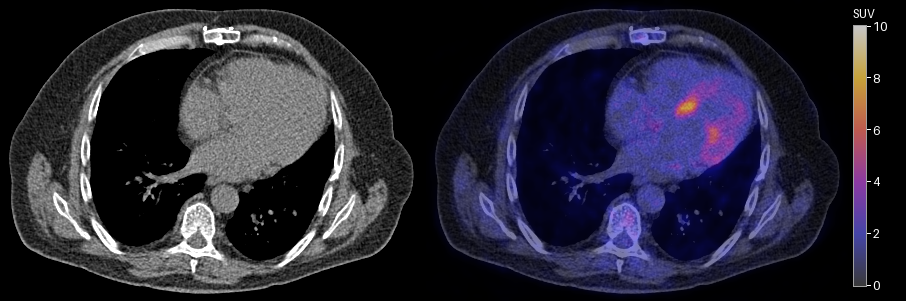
PET/CT with FDG, axial view; left: CT; right: fused PET/CT.
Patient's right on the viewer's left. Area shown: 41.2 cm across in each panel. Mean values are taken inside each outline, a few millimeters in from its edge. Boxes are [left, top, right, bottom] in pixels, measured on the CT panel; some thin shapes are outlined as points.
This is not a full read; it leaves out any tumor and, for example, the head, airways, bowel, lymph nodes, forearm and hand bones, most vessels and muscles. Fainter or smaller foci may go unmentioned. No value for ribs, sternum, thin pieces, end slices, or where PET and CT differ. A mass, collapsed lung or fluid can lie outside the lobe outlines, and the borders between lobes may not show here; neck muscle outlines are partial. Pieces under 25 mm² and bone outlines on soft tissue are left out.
Chest.
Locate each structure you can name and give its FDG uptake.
The left lower lobe is at [227, 141, 334, 260], SUVmean about 0.8. Right lower lobe, [91, 116, 203, 246], SUVmean about 0.7. The right middle lobe is at [97, 49, 210, 138], SUVmean about 0.5. Left upper lobe: [321, 127, 334, 143]. Myocardium outline 301,73 317,81 323,90 326,101 323,128 317,140 297,160 280,168 267,168 268,161 286,155 310,131 316,115 315,93 304,83 295,83 287,86 263,111 241,114 241,110 260,98 274,82: SUVmean about 3.6. The left atrium is at [194, 132, 264, 178], SUVmean about 1.7. Right atrium, [181, 82, 226, 140], SUVmean about 1.9. Left ventricle, [236, 84, 315, 161], SUVmean about 2.6. Right ventricle [218, 58, 300, 112]: SUVmean about 1.8. Aorta, [211, 184, 238, 212], SUVmean about 1.8. The left deep back muscles are at [199, 259, 241, 278], SUVmean about 1.4. Right deep back muscles, [147, 255, 189, 272], SUVmean about 1.3. Left scapula at outline 351,197 353,197 354,203 348,215 324,237 337,214. Right scapula: outline 55,193 66,203 70,216 89,236 88,238 81,235 70,220 57,210 53,200. Sternum at [203, 27, 240, 44]. Vertebrae (parts of two levels) outline 199,203 212,212 210,245 226,258 226,265 206,254 196,257 178,251 167,257 162,255 182,241 196,250 208,245 201,232 184,237 181,231 188,207 and [191, 259, 197, 269]: SUVmean about 2.3. Right ribs: [130, 47, 140, 55] and [88, 86, 100, 120] and [81, 135, 89, 165] and [81, 175, 90, 202] and [93, 219, 121, 252]. Left ribs at [331, 95, 341, 129] and [333, 146, 343, 177] and [319, 189, 330, 215] and [278, 233, 312, 266].